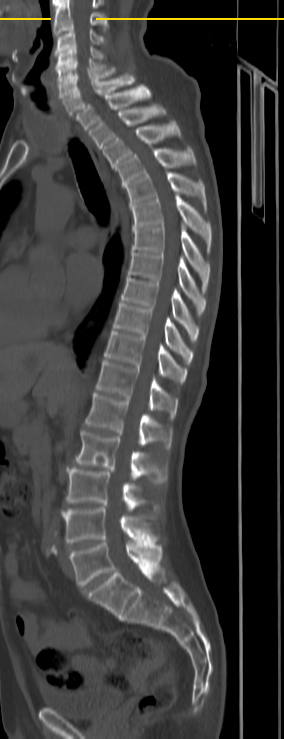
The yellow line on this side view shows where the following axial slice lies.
The slice is at C2.
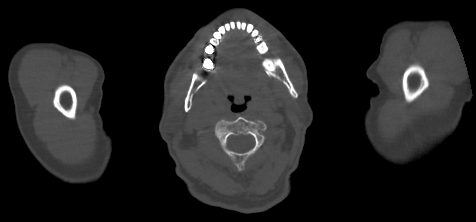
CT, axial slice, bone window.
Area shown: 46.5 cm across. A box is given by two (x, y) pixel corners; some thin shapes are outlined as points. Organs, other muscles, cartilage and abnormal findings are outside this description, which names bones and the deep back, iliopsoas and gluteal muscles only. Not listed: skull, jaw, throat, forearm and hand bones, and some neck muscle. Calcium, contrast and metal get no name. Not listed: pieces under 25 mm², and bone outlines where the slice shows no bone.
| Structure | Location |
|---|---|
| C2 | (215, 117)-(266, 169) |
| left humerus | (402, 62)-(428, 102) |
| right humerus | (53, 83)-(77, 119) |